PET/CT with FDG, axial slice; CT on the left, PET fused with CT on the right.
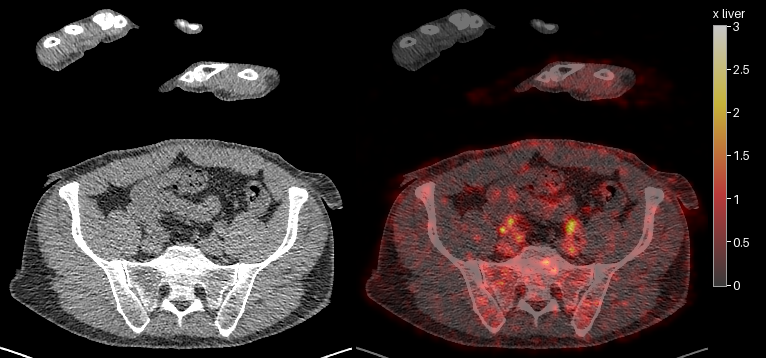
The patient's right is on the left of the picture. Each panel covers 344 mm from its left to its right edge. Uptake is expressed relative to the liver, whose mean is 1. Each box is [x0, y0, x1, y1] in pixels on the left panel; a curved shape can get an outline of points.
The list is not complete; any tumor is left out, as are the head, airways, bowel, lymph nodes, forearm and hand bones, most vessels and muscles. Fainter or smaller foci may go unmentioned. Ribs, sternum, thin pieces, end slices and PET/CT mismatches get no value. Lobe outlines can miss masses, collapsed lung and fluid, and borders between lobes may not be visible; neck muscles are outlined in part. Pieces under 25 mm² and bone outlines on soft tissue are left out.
The slice passes through the pelvis.
Anatomy and uptake:
Left iliac artery: [215, 222, 224, 234]
Right iliac artery: [145, 223, 161, 236]
Left iliac vein: [199, 235, 223, 254]; about 1.1 x liver
Right iliac vein: [142, 237, 158, 251]
Left paraspinal muscles: [185, 312, 214, 335]; about 0.1 x liver
Right paraspinal muscles: [150, 311, 175, 335]; about 0.3 x liver
Left gluteus maximus: [241, 285, 301, 331]; about 0.2 x liver
Right gluteus maximus: [53, 279, 123, 333]; about 0.2 x liver
Left gluteus medius: outline 310,211 318,212 325,225 325,241 318,258 298,278 278,285 261,298 252,299 259,275 294,251 301,242; about 0.3 x liver
Right gluteus medius: outline 44,208 54,212 55,225 64,244 106,279 111,291 109,298 95,295 47,264 38,230 39,214; about 0.2 x liver
Right gluteus minimus: [56, 202, 75, 247]; about 0.3 x liver
Left iliopsoas muscle: [221, 202, 289, 261]; about 0.3 x liver
Right iliopsoas muscle: [79, 200, 138, 258]; about 0.2 x liver
Left iliac bone: outline 292,186 305,189 308,194 298,211 294,242 285,253 255,274 235,327 228,336 221,335 216,317 238,279 238,266 261,262 286,238 290,222 289,189; about 0.5 x liver
Right iliac bone: outline 73,182 78,183 78,219 84,241 105,259 123,260 121,267 126,284 149,319 143,330 135,331 125,322 118,310 109,277 73,238 72,211 59,196 59,189; about 0.6 x liver
Sacrum: [122, 246, 237, 324]; about 0.7 x liver
A focus of increased uptake lies at the edge of the left iliac artery, at [211, 221, 216, 230]; up to 2.3 x liver.